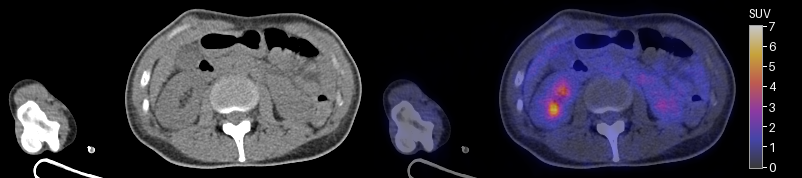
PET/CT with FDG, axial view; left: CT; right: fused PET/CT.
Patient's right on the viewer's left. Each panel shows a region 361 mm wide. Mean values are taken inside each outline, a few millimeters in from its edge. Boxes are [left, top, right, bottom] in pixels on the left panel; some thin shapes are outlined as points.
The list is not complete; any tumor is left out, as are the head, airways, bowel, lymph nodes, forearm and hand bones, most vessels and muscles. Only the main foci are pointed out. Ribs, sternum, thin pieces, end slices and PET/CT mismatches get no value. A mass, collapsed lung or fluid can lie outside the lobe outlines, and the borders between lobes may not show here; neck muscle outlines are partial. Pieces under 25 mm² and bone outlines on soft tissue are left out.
The slice passes through the abdomen.
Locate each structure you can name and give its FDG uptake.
Anatomy and uptake:
- Gallbladder: [176, 44, 201, 68]; SUVmean 1.2
- Left kidney: [280, 104, 305, 118]
- Right kidney: [155, 78, 195, 124]; SUVmean 2.2
- Liver: outline 194,32 198,32 199,37 179,47 170,72 152,100 149,87 160,58; SUVmean 1.4
- Stomach: [234, 30, 265, 55]; SUVmean 0.8
- Aorta: [234, 61, 250, 75]
- Left deep back muscles: [246, 129, 299, 158]; SUVmean 0.4
- Right deep back muscles: [176, 133, 236, 160]; SUVmean 0.4
- Left psoas: [260, 90, 271, 117]
- Right psoas: [200, 96, 210, 123]
- Right humerus: [18, 101, 58, 149]; SUVmean 0.3
- Vertebra: outline 244,121 249,124 249,129 242,137 243,160 240,160 237,143 231,134 224,133 223,126 226,124 239,126
- Right ribs: [142, 72, 148, 84] and [143, 101, 147, 109]
On PET there is increased uptake at [175, 103, 183, 114], in or next to the right kidney (peak SUV 5.8 in this picture).